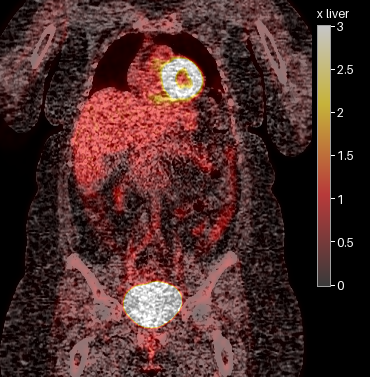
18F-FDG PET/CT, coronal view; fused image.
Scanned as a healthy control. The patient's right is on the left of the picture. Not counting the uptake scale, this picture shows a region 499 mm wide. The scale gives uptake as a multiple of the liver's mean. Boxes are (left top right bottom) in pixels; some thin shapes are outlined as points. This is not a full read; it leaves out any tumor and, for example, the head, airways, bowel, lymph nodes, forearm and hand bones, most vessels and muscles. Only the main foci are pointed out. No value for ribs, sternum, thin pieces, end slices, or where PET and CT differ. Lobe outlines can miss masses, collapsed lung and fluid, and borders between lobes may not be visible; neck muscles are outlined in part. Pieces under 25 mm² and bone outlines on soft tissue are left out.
The plane lies in the middle of the trunk.
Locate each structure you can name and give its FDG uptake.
Bladder (133 304 167 322): peak above the display maximum of 3 x liver. Gallbladder (110 157 125 174): about 0.4 x liver. The liver is at (74 89 182 196), here 1.0 times the whole liver's mean. The middle lobe of the right lung is at (89 62 130 96), about 0.3 x liver. Upper lobe of the left lung outline 160,35 170,35 171,37 175,35 190,35 202,45 215,63 220,78 221,90 216,87 206,87 206,78 203,72 192,61 182,56 181,53 164,44 154,43 154,38: about 0.3 x liver. The upper lobe of the right lung is at (97 34 142 66), about 0.2 x liver. The pancreas is at (131 139 179 181), about 0.7 x liver. Stomach with its contents (180 109 198 131): about 1.0 x liver. The heart muscle is at (161 59 201 99), above the display maximum of 3 x liver. The right atrium is at (127 57 144 88), about 0.8 x liver. Left ventricle (171 63 196 93): about 2.3 x liver. The right ventricle is at (141 51 171 102), about 1.2 x liver. Aorta, (151 189 159 221), about 0.6 x liver. The left common iliac artery is at (155 227 162 244). The left external iliac artery is at (180 280 184 287). Left iliac artery: (174 266 177 270). Right iliac artery: outline 148,232 150,232 148,243 133,260 129,260 130,255 136,250 136,248 139,247. The right external iliac artery is at (120 279 126 285). Left iliac vein: (176 283 184 297). Left common iliac vein at (150 236 154 243). The right iliac vein is at (121 283 128 294). The IVC is at (140 210 146 231). Pulmonary artery at (155 45 170 53). The left gluteus medius is at (227 266 240 307), about 0.3 x liver. The right gluteus medius is at (58 274 75 311), about 0.4 x liver. The left gluteus minimus is at (214 273 226 310), about 0.3 x liver. Right gluteus minimus (73 268 88 301): about 0.3 x liver. The left iliopsoas muscle is at (182 249 224 292), about 0.3 x liver. The right iliopsoas muscle is at (85 255 120 295), about 0.3 x liver. Left iliac bone and acetabulum, outline 228,251 235,255 236,260 232,265 225,267 215,280 215,284 210,290 209,303 197,304 189,317 182,320 178,315 183,302 200,288 202,282 216,269, about 0.5 x liver. Left pubis: (157 333 166 344). Right iliac bone and acetabulum outline 70,254 76,254 91,271 105,294 118,302 123,312 123,317 115,320 110,317 106,307 94,303 92,289 89,287 85,277 76,267 68,266 66,262 66,258: about 0.5 x liver. The right pubis is at (136 332 143 344). The left clavicle is at (169 13 174 21). Left femur, outline 196,305 209,305 214,325 229,342 232,367 228,376 222,375 216,363 212,330 209,326 198,325 192,319 192,310, about 0.3 x liver. Right femur (69 337 87 376) and (90 304 109 323): about 0.3 x liver. Left humerus, outline 257,19 263,23 271,35 277,52 281,57 286,73 285,86 278,78 261,42, about 0.3 x liver. Right humerus, (30 23 54 68), about 0.3 x liver. Sternum at (140 19 171 31). Right ribs at (118 34 123 36) and (103 47 106 50) and (93 63 96 66) and (88 76 92 83) and (84 89 88 94) and (79 103 82 109) and (74 122 76 127) and (70 139 73 144) and (68 161 71 166). The left ribs are at (178 25 181 30) and (193 34 196 36) and (207 47 210 52) and (216 60 219 65) and (219 70 223 77) and (223 84 226 90) and (228 100 231 105) and (230 117 234 122) and (235 135 238 140) and (238 155 240 162).
Increased uptake in or close to the bladder lies at (123 282 181 326); peak above the display maximum of 3 x liver. The bladder's area of uptake on PET is larger than its outline on the CT.